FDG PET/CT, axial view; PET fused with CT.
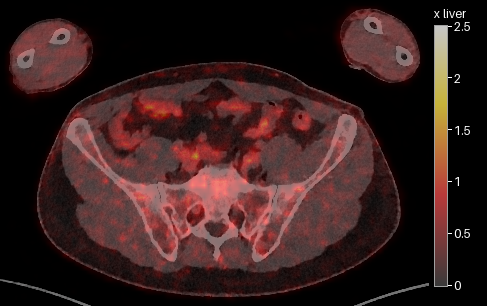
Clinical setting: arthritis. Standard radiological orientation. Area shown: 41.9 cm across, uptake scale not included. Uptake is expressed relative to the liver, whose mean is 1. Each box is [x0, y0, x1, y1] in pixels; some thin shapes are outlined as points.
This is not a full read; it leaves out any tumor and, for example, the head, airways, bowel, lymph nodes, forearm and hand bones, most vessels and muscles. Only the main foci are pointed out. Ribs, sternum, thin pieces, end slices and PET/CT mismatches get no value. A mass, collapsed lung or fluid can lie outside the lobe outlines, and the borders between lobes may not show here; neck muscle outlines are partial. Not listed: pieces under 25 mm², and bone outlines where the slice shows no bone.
Pelvic level.
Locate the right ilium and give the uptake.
Outline 77,117 86,118 102,159 117,175 143,186 159,184 156,189 159,202 178,241 172,261 163,257 153,245 130,196 68,139 68,126; mean uptake 0.5 times the liver's.
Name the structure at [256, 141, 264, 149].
Left iliac artery.
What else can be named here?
Sacrum: [159, 167, 274, 257]; mean uptake 0.6 times the liver's
Left gluteus maximus: outline 352,210 357,213 357,218 351,227 315,254 284,266 267,266 285,242 314,233; mean uptake 0.2 times the liver's
Right gluteus maximus: outline 76,204 87,205 113,227 146,242 154,250 157,264 141,263 91,234 76,215; mean uptake 0.3 times the liver's
Right iliac artery: [175, 139, 181, 149]
Right gluteus medius: outline 64,144 72,145 98,177 137,211 140,218 138,229 121,226 82,197 65,172 62,161; mean uptake 0.2 times the liver's
Right iliac vein: [179, 150, 192, 169]
Right iliopsoas: [96, 136, 180, 181]; mean uptake 0.3 times the liver's
Left gluteus medius: outline 359,141 366,142 371,151 371,170 360,192 301,232 290,232 288,228 302,205 344,167; mean uptake 0.3 times the liver's
Left ilium: outline 342,113 348,113 356,120 356,136 350,151 305,193 285,226 278,246 262,260 255,261 252,247 271,211 275,190 279,186 301,183 320,166 331,148 338,117; mean uptake 0.4 times the liver's
Left iliac vein: [244, 154, 260, 169]
Left deep back muscles: [222, 241, 247, 266]; mean uptake 0.3 times the liver's
Left iliopsoas: [259, 125, 334, 181]; mean uptake 0.2 times the liver's
Right deep back muscles: [181, 238, 210, 264]; mean uptake 0.3 times the liver's